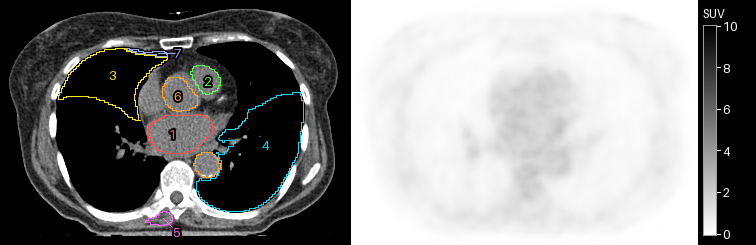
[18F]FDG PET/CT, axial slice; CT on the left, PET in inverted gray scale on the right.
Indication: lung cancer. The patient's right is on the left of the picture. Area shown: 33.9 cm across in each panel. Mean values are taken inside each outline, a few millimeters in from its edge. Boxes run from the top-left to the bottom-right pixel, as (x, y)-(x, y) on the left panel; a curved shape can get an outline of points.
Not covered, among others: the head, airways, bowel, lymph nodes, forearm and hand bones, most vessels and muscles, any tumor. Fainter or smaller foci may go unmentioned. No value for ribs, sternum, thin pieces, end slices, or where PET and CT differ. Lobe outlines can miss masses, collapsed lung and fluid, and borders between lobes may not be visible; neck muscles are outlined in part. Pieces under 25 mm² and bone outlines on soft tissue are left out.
Chest.
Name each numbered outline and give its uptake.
1: left atrium, SUVmean about 1.8
2: right ventricle, SUVmean about 1.5
3: right middle lobe, SUVmean about 0.2
4: left lower lobe, SUVmean about 0.4
5: right deep back muscles
6: aorta, SUVmean about 1.8
7: right upper lobe
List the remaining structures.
Right lower lobe: (58, 97)-(164, 211); SUVmean about 0.4
Left upper lobe: (198, 41)-(298, 128); SUVmean about 0.3
Right atrium: (136, 72)-(161, 114); SUVmean about 1.4
Left deep back muscles: (182, 211)-(214, 225); SUVmean about 0.9
Left scapula: (304, 164)-(319, 182)
Sternum: (159, 37)-(193, 48)
Vertebrae (parts of two levels): (148, 161)-(197, 216) and (170, 209)-(184, 217); SUVmean about 1.8
Right ribs: (104, 41)-(112, 47) and (64, 58)-(78, 73) and (51, 85)-(60, 99) and (50, 114)-(55, 137) and (58, 154)-(70, 187) and outline (159, 189) (160, 198) (145, 214) (131, 219) (123, 221) (102, 219) (91, 213) (88, 208) (108, 214) (129, 214) (150, 204)
Left ribs: (278, 52)-(294, 68) and (301, 85)-(309, 104) and (301, 126)-(308, 150) and (276, 166)-(294, 200) and outline (193, 189) (197, 197) (213, 209) (232, 213) (255, 212) (255, 214) (249, 217) (227, 218) (205, 213) (191, 198)